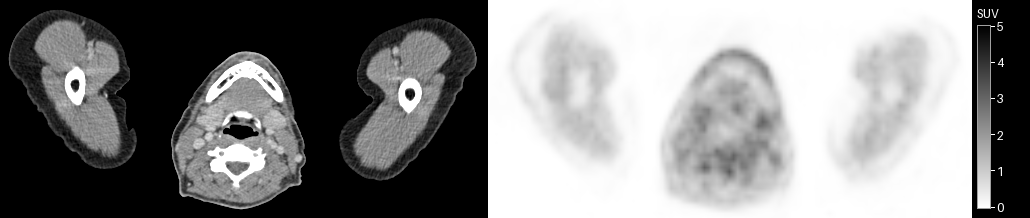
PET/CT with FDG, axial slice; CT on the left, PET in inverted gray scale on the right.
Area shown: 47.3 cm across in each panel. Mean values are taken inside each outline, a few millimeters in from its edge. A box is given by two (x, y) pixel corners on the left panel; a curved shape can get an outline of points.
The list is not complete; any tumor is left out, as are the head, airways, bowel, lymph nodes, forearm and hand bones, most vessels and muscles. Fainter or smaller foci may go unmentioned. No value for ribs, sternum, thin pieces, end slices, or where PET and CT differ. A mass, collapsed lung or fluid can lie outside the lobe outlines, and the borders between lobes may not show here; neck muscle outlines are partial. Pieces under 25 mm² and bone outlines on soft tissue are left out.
Level of the middle cervical spine.
| Structure | Location | Uptake |
|---|---|---|
| left humerus | (399, 77)-(420, 113) | mean SUV 0.8 |
| right humerus | (65, 67)-(84, 105) | mean SUV 1.4 |
| cervical vertebra | (208, 144)-(264, 186) | mean SUV 2.6 |